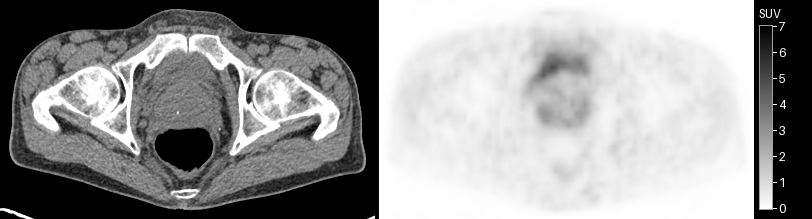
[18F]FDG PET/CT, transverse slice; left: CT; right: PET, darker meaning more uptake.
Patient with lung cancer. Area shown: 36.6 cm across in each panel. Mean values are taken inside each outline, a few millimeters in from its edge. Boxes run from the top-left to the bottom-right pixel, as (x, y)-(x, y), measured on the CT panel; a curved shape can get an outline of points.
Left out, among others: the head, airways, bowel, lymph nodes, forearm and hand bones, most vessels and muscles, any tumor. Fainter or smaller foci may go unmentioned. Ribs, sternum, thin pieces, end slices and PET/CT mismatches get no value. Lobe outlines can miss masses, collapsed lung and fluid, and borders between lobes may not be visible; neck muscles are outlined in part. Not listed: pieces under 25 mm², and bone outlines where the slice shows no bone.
The slice passes through the pelvis.
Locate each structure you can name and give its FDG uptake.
Urinary bladder (152, 55)-(214, 95): peak SUV 4.8 in this picture. The left femoral artery is at (260, 44)-(268, 53). Right femoral artery: (107, 40)-(116, 48). Left femoral vein: (247, 44)-(259, 54). Right femoral vein at (117, 41)-(126, 50). Left gluteus maximus, (210, 137)-(345, 194), SUVmean about 0.5. Right gluteus maximus, outline (30, 128) (46, 134) (96, 141) (109, 151) (148, 169) (159, 180) (162, 193) (159, 196) (147, 193) (82, 162) (44, 156) (30, 147) (26, 136), SUVmean about 0.5. Right gluteus medius: (24, 83)-(32, 100). Left iliopsoas (269, 46)-(300, 67): SUVmean about 0.7. The right iliopsoas is at (78, 41)-(105, 57), SUVmean about 0.7. Left acetabulum, ischium and pubic bone, outline (197, 34) (216, 35) (230, 54) (259, 71) (246, 86) (246, 100) (254, 106) (256, 104) (263, 114) (279, 124) (234, 154) (230, 151) (240, 128) (240, 74) (233, 63) (227, 63) (220, 70) (205, 57) (190, 51) (190, 37), SUVmean about 0.9. Right acetabulum, ischium and pubic bone, outline (161, 34) (183, 35) (185, 48) (167, 54) (154, 67) (138, 68) (133, 75) (129, 128) (136, 141) (134, 151) (117, 137) (93, 125) (92, 120) (108, 112) (115, 104) (117, 106) (126, 94) (123, 80) (113, 71) (113, 64) (139, 54), SUVmean about 0.8. Coccyx or lowest sacrum: (175, 189)-(197, 197). Left femur, (253, 69)-(339, 140), SUVmean about 0.4. The right femur is at (32, 66)-(118, 131), SUVmean about 0.4.
Increased uptake in or close to the urinary bladder lies at (162, 61)-(183, 76); peak SUV 4.8 in this picture.